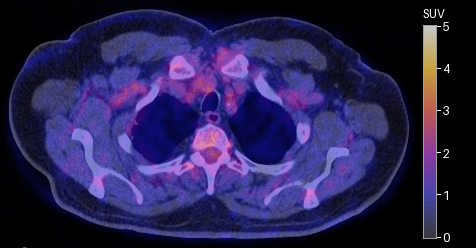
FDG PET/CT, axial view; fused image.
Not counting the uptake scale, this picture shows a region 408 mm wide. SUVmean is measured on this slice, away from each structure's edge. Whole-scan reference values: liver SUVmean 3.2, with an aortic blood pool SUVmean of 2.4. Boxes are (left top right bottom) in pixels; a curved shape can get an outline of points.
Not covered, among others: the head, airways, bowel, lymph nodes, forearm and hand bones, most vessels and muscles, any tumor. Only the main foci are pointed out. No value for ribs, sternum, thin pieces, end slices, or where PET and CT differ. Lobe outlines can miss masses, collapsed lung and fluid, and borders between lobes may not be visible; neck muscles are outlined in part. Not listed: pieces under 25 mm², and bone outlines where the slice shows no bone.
Lower neck and top of the chest.
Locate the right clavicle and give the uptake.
At (169 56 193 78); SUVmean 1.8.
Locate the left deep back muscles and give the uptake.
At (217 169 246 191); SUVmean 1.1.
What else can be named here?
Left upper lobe: (232 94 294 164); SUVmean 0.7, well below the liver
Vertebrae (parts of two levels): (194 125 228 148) and (218 151 229 162) and (190 152 203 162) and (197 161 222 193) and (227 161 246 173) and (175 163 193 174); SUVmean 2.1
Left scapula: outline 332,147 345,148 348,153 332,161 329,173 315,187 315,206 306,208 303,205 305,192 296,184 284,187 266,203 265,197 277,188 297,180 309,183 321,175; SUVmean 1.3
Right upper lobe: (133 95 196 160); SUVmean 0.8, well below the liver
Left ribs: (255 77 282 105) and (297 125 308 142) and outline 234,151 258,165 277,166 290,161 293,161 293,164 282,173 264,173 248,169
Left clavicle: (222 55 247 77); SUVmean 1.6
Right ribs: (137 86 157 110) and (120 135 129 151) and (140 155 184 173)
Right scapula: outline 76,129 90,134 94,162 130,183 139,193 140,202 126,181 111,174 103,179 102,197 90,192 93,174 85,159 84,146 72,137; SUVmean 1.2
Right deep back muscles: (175 168 205 191); SUVmean 1.2